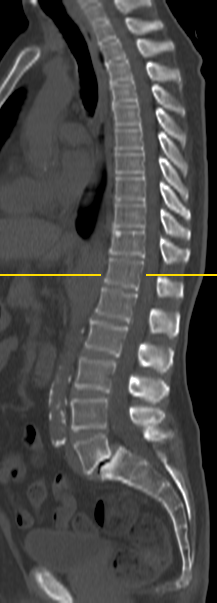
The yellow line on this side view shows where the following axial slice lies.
The line crosses the T12 vertebral body.
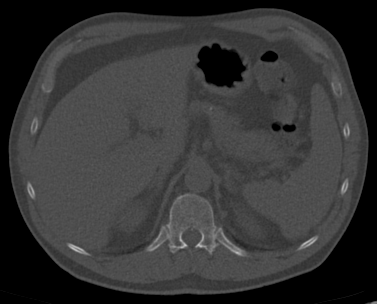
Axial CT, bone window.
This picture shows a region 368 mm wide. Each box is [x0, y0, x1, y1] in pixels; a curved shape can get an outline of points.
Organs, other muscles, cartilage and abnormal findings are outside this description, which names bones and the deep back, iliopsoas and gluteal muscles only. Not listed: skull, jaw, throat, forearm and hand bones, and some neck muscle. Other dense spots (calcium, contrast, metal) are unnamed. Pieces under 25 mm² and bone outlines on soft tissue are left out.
[{"structure": "T12 vertebra", "location": "[168, 193, 217, 253]"}, {"structure": "left 8th rib", "location": "[332, 82, 341, 95]"}, {"structure": "left 9th rib", "location": "[344, 122, 349, 136]"}, {"structure": "left 10th rib", "location": "[341, 177, 347, 193]"}, {"structure": "left 11th rib", "location": "[298, 236, 318, 249]"}, {"structure": "left 12th rib", "location": "[215, 228, 247, 255]"}, {"structure": "right 9th rib", "location": "[31, 116, 37, 132]"}, {"structure": "right 10th rib", "location": "[27, 182, 33, 198]"}, {"structure": "right 11th rib", "location": "[67, 242, 89, 255]"}, {"structure": "right 12th rib", "location": "[145, 227, 168, 250]"}, {"structure": "left deep back muscles", "location": "[198, 250, 272, 278]"}, {"structure": "right deep back muscles", "location": "[110, 251, 187, 278]"}]